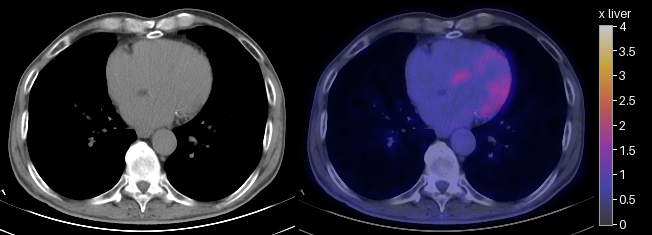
[18F]FDG PET/CT, axial slice; left: CT; right: fused PET/CT.
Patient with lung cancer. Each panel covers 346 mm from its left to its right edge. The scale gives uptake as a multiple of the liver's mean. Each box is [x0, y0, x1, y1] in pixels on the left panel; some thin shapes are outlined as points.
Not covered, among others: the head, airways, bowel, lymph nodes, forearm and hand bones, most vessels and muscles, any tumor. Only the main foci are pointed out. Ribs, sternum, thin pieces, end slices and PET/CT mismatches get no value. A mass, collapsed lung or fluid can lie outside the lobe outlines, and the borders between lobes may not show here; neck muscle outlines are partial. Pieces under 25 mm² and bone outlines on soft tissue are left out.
The slice passes through the chest.
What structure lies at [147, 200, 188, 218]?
Left deep back muscles, mean uptake 0.3 times the liver's.
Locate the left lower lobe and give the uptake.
At [165, 86, 266, 201]; mean uptake 0.2 times the liver's.
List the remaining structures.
Left atrium: [122, 96, 174, 129]; mean uptake 0.8 times the liver's
Right atrium: [104, 49, 142, 107]; mean uptake 0.7 times the liver's
Left ventricle: [148, 61, 205, 111]; mean uptake 0.9 times the liver's
Left upper lobe: [186, 27, 262, 107]; mean uptake 0.1 times the liver's
Right middle lobe: [40, 34, 115, 93]; mean uptake 0.2 times the liver's
Sternum: [147, 30, 161, 37]
Left ribs: [245, 45, 261, 60] and [266, 80, 275, 104] and [263, 123, 271, 150] and outline 252,174 256,176 249,187 237,198 224,204 and outline 163,174 173,189 190,200 188,204 172,199 160,183
Myocardium: outline 194,51 201,52 210,59 214,72 213,86 198,110 181,116 177,112 190,105 204,87 204,64 193,60 167,79 149,83 149,80 176,59; mean uptake 1.3 times the liver's
Vertebrae (parts of two levels): [125, 148, 161, 192] and [132, 194, 151, 210]
Right ventricle: [128, 40, 194, 82]; mean uptake 0.7 times the liver's
Aorta: [152, 129, 176, 156]; mean uptake 0.7 times the liver's
Right lower lobe: [28, 72, 135, 198]; mean uptake 0.2 times the liver's
Right deep back muscles: [101, 199, 138, 217]; mean uptake 0.4 times the liver's
Right ribs: [49, 39, 66, 55] and [24, 71, 37, 92] and [21, 113, 27, 139] and outline 31,165 57,198 48,194 37,184 29,171 28,167 and outline 123,176 126,178 126,183 112,199 100,203 95,202 95,198 110,191